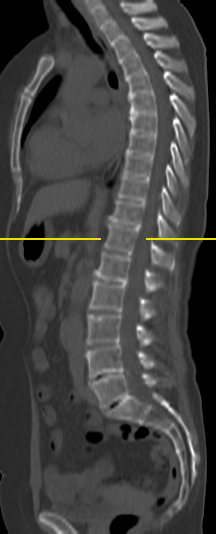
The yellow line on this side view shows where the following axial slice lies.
The line crosses the T12 vertebral body.
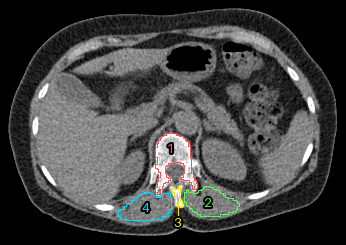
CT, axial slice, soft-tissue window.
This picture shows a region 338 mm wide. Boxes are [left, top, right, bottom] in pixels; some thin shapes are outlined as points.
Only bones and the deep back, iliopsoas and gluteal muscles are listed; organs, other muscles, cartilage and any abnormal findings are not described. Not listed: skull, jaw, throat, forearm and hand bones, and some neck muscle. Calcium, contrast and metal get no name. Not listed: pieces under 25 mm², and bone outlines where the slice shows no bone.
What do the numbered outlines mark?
1: T12
2: left paraspinal muscles
3: T11
4: right paraspinal muscles
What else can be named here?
Left rib 8: [288, 67, 297, 79]
Left rib 9: [308, 96, 313, 111]
Left rib 10: [303, 143, 311, 163]
Left rib 11: [249, 190, 268, 197]
Right rib 8: [40, 84, 48, 95]
Right rib 9: [32, 116, 37, 132]
Right rib 10: [41, 166, 54, 185]
Right rib 11: [95, 204, 111, 209]
Right rib 12: [151, 169, 156, 181]